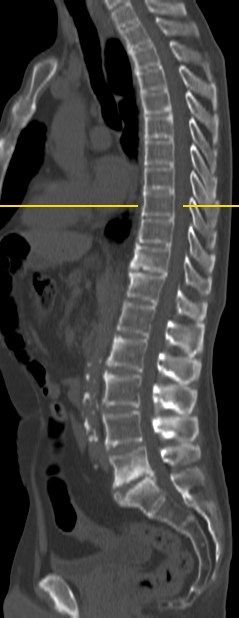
The yellow line on this side view shows where the following axial slice lies.
The slice is at T9.
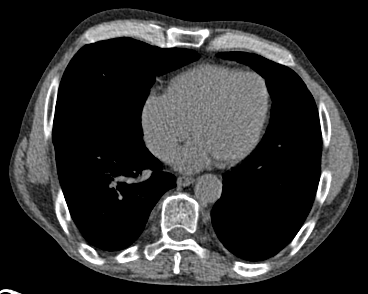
Transverse CT slice, soft-tissue window.
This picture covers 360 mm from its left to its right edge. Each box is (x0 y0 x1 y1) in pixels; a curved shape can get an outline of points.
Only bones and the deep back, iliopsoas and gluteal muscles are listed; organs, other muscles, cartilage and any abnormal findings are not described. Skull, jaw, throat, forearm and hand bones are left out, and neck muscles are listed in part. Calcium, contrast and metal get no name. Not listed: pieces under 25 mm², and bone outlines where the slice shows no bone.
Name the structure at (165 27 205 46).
Sternum.
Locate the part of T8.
At (174 252 179 272).
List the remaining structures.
Left rib 6: (319 104 330 146)
Left rib 9: (232 262 267 275)
Right paraspinal muscles: (132 253 171 274)
Right rib 6: (45 81 56 138)
Right rib 8: (80 245 102 263)
T9: (145 195 208 260)
Left paraspinal muscles: (182 255 225 277)
Right rib 7: (57 191 70 234)
Left rib 7: (316 171 330 204)
Left rib 5: (279 54 293 64)
Right rib 9: (117 247 138 261)
Left rib 8: (291 222 313 255)